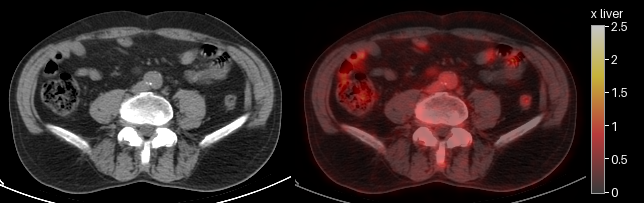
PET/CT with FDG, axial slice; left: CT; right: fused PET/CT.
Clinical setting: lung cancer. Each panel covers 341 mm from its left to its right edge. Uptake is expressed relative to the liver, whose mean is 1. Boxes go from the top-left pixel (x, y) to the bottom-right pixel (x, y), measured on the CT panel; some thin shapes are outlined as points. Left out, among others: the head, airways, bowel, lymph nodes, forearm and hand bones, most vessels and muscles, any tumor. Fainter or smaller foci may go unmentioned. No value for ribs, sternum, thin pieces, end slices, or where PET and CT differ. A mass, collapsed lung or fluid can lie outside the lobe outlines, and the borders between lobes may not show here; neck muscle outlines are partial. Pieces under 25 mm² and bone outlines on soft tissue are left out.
Lower abdomen, at the iliac crests.
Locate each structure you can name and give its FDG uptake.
Left common iliac artery at (153, 77) to (161, 88). The right common iliac artery is at (144, 73) to (153, 85). The left paraspinal muscles are at (152, 144) to (197, 180), about 0.3 x liver. Right paraspinal muscles, (91, 141) to (139, 178), about 0.3 x liver. Left psoas muscle, (177, 91) to (203, 127), about 0.3 x liver. The right psoas muscle is at (91, 91) to (122, 122), about 0.3 x liver. The left iliac bone is at outline (242, 117) (245, 117) (244, 121) (227, 134) (211, 142) (202, 143) (207, 136). Right iliac bone: outline (51, 126) (63, 129) (85, 143) (77, 146) (54, 132). Vertebrae (parts of two levels), (121, 92) to (172, 124) and (118, 128) to (133, 140) and (157, 128) to (176, 142) and (124, 133) to (140, 145) and outline (159, 133) (169, 137) (170, 145) (150, 146) (148, 160) (144, 162) (142, 152) (145, 144) (148, 142) (150, 144), about 0.5 x liver.